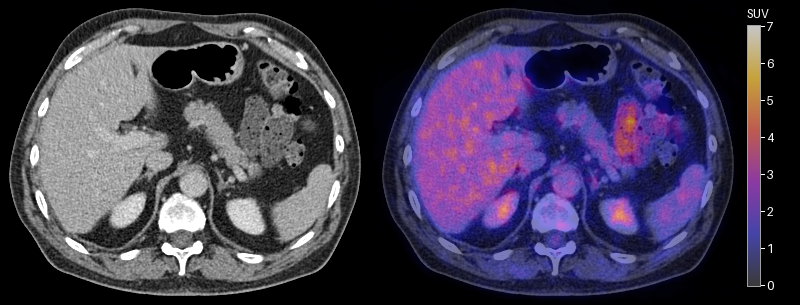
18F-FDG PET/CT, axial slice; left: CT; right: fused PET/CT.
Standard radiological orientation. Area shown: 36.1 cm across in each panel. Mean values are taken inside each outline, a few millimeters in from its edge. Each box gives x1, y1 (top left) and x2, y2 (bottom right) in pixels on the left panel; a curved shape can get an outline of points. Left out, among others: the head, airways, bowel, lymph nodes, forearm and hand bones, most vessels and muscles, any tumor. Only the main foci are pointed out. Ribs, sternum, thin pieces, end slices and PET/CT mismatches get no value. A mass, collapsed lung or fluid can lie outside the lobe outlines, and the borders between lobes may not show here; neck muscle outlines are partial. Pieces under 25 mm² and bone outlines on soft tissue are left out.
Abdomen.
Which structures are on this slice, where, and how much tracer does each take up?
Left adrenal gland at x1=217 y1=170 x2=231 y2=189. Right adrenal gland: x1=137 y1=170 x2=157 y2=180. Left kidney, x1=226 y1=198 x2=265 y2=234, SUVmean 2.8. The right kidney is at x1=109 y1=192 x2=145 y2=226, SUVmean 3.1. Liver, x1=40 y1=44 x2=167 y2=233, SUVmean 2.8. Pancreas outline 197,100 213,104 219,110 233,132 236,145 244,149 248,160 261,169 259,174 252,176 244,166 231,165 206,133 206,127 195,125 183,116 185,107: SUVmean 1.7. Spleen x1=272 y1=164 x2=333 y2=240: SUVmean 2.0. The stomach is at x1=148 y1=41 x2=242 y2=89, SUVmean 0.5. Aorta x1=180 y1=170 x2=207 y2=196: SUVmean 2.1. Inferior vena cava x1=146 y1=150 x2=171 y2=169: SUVmean 1.8. The portal and splenic vein is at x1=98 y1=129 x2=151 y2=149 and x1=232 y1=166 x2=245 y2=180, SUVmean 2.2. Left deep back muscles, x1=189 y1=251 x2=250 y2=279, SUVmean 0.9. The right deep back muscles are at x1=109 y1=252 x2=176 y2=276, SUVmean 1.1. Vertebrae (parts of two levels): x1=160 y1=208 x2=205 y2=231 and x1=195 y1=242 x2=202 y2=247 and x1=161 y1=243 x2=169 y2=248 and outline 193,246 202,248 202,250 186,257 183,273 179,274 181,268 178,258 174,254 167,254 163,251 169,248 186,249. Right ribs: x1=66 y1=49 x2=80 y2=68 and x1=38 y1=98 x2=48 y2=114 and x1=31 y1=144 x2=37 y2=163 and x1=35 y1=190 x2=47 y2=217 and x1=65 y1=237 x2=87 y2=253 and x1=120 y1=251 x2=136 y2=259. Left ribs at x1=325 y1=90 x2=334 y2=106 and x1=335 y1=135 x2=342 y2=149 and x1=329 y1=181 x2=339 y2=206 and x1=292 y1=232 x2=313 y2=248 and x1=238 y1=254 x2=262 y2=262.
Increased uptake in or close to the left kidney lies at x1=242 y1=210 x2=252 y2=218; peak SUV 4.7 in this picture. On PET there is increased uptake at x1=127 y1=206 x2=133 y2=214, in or next to the right kidney (peak SUV 4.6 in this picture).
There is increased uptake outside the named organs at x1=253 y1=117 x2=261 y2=131 (peak SUV 5.5 in this picture).